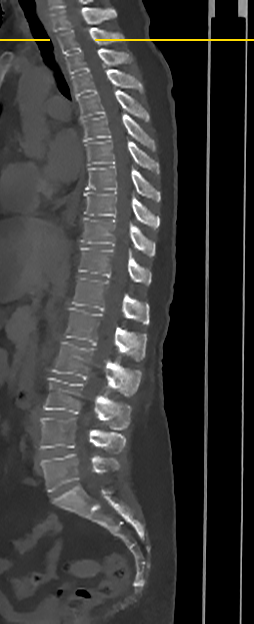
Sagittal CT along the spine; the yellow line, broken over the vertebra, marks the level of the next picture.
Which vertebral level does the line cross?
The line runs through the body of T2.
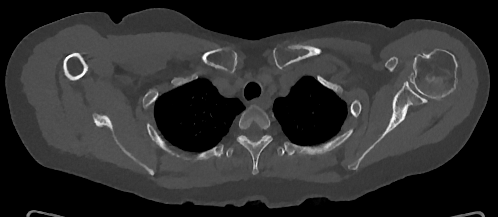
CT, axial slice, bone window.
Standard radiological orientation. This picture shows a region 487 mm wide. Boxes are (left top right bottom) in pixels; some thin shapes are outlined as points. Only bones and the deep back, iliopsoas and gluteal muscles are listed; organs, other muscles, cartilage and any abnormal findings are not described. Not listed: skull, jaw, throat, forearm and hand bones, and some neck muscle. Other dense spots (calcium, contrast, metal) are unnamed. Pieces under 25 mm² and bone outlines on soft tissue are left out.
T2: (238 106 270 128) and outline 264,135 271,137 271,140 260,151 257,157 257,173 254,174 251,152 241,145 237,138 245,137 252,143 256,143. The part of T3 is at (226 147 233 156) and (277 147 283 156). The left rib 1 is at (317 75 342 91). The left rib 2 is at (351 100 360 116). Left rib 3: outline 351,129 353,131 347,139 325,153 288,153 283,150 285,143 322,147. Right rib 1 at (171 74 197 86). Right rib 2 at (143 89 157 108). Right rib 3 at (191 146 223 159) and (147 123 174 154). The left clavicle is at (275 45 320 68). The right clavicle is at (202 48 237 72). Left humerus at (410 48 456 99). Right humerus: (63 51 88 79). Left scapula: outline 405,80 409,80 427,102 411,105 406,118 361,160 357,168 351,168 384,133 393,111 394,96 and (387 57 398 68). The right scapula is at outline 93,114 108,116 117,141 136,160 148,166 152,174 121,150 108,128 98,127 95,124. Left paraspinal muscles at (261 149 290 173). The right paraspinal muscles are at (218 147 250 173).